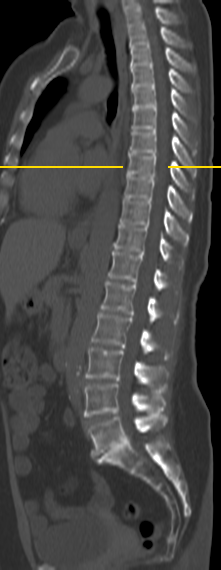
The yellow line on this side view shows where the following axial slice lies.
The line runs through the body of T8.
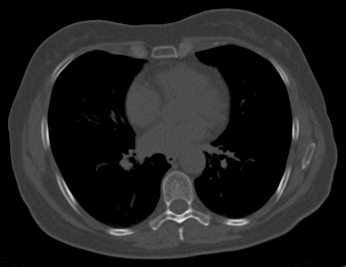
Transverse CT slice, bone window.
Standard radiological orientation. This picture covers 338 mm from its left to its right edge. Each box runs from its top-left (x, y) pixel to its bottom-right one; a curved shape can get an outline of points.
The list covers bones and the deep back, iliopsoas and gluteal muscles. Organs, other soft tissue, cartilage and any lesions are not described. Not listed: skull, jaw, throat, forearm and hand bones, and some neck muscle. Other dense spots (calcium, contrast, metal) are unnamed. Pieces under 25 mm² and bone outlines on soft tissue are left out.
[{"structure": "part of T7", "location": "(178, 227) to (182, 239)"}, {"structure": "T8 vertebra", "location": "outline (175, 170) (190, 180) (193, 195) (190, 206) (208, 217) (208, 223) (204, 225) (194, 217) (187, 217) (182, 222) (166, 219) (154, 230) (152, 221) (167, 208) (163, 194) (164, 178)"}, {"structure": "left 5th rib", "location": "(272, 61) to (288, 85)"}, {"structure": "left 6th rib", "location": "(292, 118) to (297, 140)"}, {"structure": "left 7th rib", "location": "(275, 169) to (290, 202)"}, {"structure": "left 8th rib", "location": "(223, 220) to (248, 225)"}, {"structure": "right 5th rib", "location": "(50, 57) to (73, 82)"}, {"structure": "right 6th rib", "location": "(41, 118) to (48, 148)"}, {"structure": "right 7th rib", "location": "(57, 175) to (80, 214)"}, {"structure": "right 8th rib", "location": "(107, 229) to (134, 234)"}, {"structure": "sternum", "location": "(152, 46) to (177, 57)"}, {"structure": "left scapula", "location": "(302, 144) to (314, 167)"}, {"structure": "left deep back muscles", "location": "(186, 221) to (220, 240)"}, {"structure": "right deep back muscles", "location": "(141, 223) to (177, 243)"}]